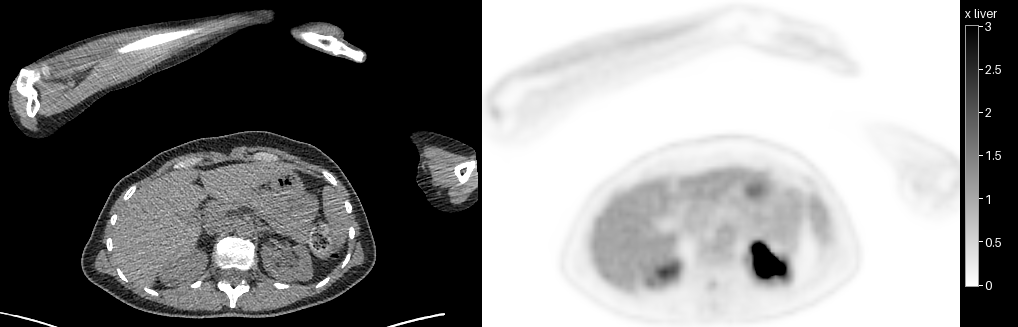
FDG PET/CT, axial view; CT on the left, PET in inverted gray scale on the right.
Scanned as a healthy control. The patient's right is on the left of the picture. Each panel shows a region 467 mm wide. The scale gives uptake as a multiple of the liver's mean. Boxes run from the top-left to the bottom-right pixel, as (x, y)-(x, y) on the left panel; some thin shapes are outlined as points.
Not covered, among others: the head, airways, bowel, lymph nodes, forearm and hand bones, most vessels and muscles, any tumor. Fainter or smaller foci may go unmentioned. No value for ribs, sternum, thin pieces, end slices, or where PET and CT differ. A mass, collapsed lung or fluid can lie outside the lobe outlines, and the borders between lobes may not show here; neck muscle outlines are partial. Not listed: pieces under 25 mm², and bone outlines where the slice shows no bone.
The slice passes through the abdomen.
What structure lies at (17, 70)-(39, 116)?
Right humerus, mean uptake 0.2 times the liver's.
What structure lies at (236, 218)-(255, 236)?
Aorta, mean uptake 0.9 times the liver's.
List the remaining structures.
Left humerus: (455, 161)-(474, 182); mean uptake 0.2 times the liver's
Left kidney: (261, 242)-(312, 280); above 3 times the liver's mean, the top of the scale
Right ribs: (124, 186)-(136, 199) and (110, 215)-(116, 223) and (107, 238)-(111, 249) and (117, 269)-(126, 280) and (190, 283)-(199, 286) and (144, 289)-(157, 294)
Right deep back muscles: (169, 286)-(226, 308); mean uptake 0.2 times the liver's
Vertebrae (parts of two levels): (217, 238)-(253, 268) and (220, 284)-(248, 306)
Pancreas: outline (253, 192) (269, 194) (278, 219) (287, 225) (309, 225) (307, 242) (299, 242) (276, 230) (252, 205) (236, 202) and (210, 203)-(232, 216); mean uptake 0.8 times the liver's
Stomach: (271, 172)-(307, 221); mean uptake 0.9 times the liver's
Liver: (113, 160)-(295, 288); mean uptake on this slice 1.0 times the whole liver's mean
Right kidney: (162, 252)-(206, 285); mean uptake 1.5 times the liver's
Left deep back muscles: (240, 286)-(299, 309); mean uptake 0.2 times the liver's
Spleen: (324, 186)-(347, 251); mean uptake 0.9 times the liver's
Inferior vena cava: (207, 217)-(227, 234); mean uptake 0.8 times the liver's
Left ribs: (323, 172)-(336, 183) and (346, 201)-(350, 211) and (349, 227)-(354, 237) and (343, 253)-(350, 266) and (317, 278)-(328, 286) and (275, 284)-(288, 288)
Left adrenal gland: (262, 226)-(272, 231)
Increased uptake in or close to the left kidney lies at (269, 241)-(304, 279); peak above 3 times the liver's mean, the top of the scale. Increased uptake in or close to the right kidney lies at (178, 269)-(191, 276); peak uptake 2.3 times the liver's mean.